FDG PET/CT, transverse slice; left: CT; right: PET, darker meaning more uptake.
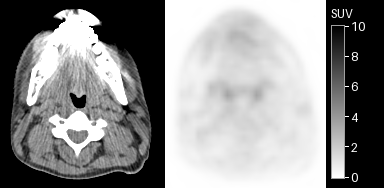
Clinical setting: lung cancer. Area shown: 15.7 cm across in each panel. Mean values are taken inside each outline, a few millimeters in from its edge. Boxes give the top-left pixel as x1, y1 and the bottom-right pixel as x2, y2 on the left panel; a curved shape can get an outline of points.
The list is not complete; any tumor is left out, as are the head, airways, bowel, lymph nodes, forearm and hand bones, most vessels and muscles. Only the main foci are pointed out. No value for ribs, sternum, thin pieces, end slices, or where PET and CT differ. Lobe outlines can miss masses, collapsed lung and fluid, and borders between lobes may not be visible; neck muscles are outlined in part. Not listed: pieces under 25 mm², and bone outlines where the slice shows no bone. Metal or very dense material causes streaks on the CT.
Level of the upper cervical spine.
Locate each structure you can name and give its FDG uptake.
Cervical vertebra: x1=49 y1=111 x2=106 y2=154; SUVmean 1.6
There is a focus of increased uptake at the level of the upper neck, right of the midline, in front of the spine (peak SUV 3.6 in this picture), at x1=57 y1=86 x2=70 y2=100. There is a focus of increased uptake at the level of the upper neck, left of the midline, in front of the spine (peak SUV 3.5 in this picture), at x1=86 y1=86 x2=97 y2=101. A focus of increased uptake lies at the level of the upper neck, over 4 cm in front of the spine, near the midline, at x1=64 y1=30 x2=87 y2=42; peak SUV 2.9 in this picture.